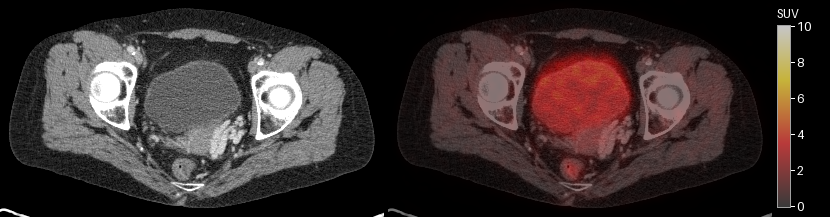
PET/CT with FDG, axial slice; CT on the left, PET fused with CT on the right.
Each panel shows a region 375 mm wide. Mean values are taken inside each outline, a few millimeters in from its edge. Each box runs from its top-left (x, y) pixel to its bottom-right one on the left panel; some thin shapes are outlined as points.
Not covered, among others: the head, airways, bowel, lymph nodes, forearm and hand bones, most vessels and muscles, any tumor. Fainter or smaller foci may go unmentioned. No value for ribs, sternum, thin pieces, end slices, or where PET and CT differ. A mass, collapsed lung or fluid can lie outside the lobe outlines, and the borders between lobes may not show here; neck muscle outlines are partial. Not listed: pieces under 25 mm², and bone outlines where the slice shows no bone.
Pelvic level.
Structures:
Urinary bladder: (145, 61) to (240, 131); peak SUV 4.3 in this picture
Left external iliac or femoral artery: (258, 57) to (264, 64)
Right external iliac or femoral artery: (127, 45) to (134, 53)
Left external iliac or femoral vein: (248, 59) to (258, 72)
Right external iliac or femoral vein: (135, 50) to (143, 63)
Left gluteus maximus: outline (332, 130) (335, 131) (334, 144) (324, 157) (271, 170) (232, 189) (220, 192) (211, 189) (224, 174) (256, 154); SUVmean 0.5
Right gluteus maximus: outline (48, 108) (61, 121) (123, 145) (139, 161) (160, 174) (167, 189) (163, 192) (153, 189) (101, 158) (51, 146) (45, 138); SUVmean 0.5
Left gluteus medius: (299, 73) to (340, 138); SUVmean 0.8
Right gluteus medius: (45, 57) to (77, 121); SUVmean 0.8
Left gluteus minimus: outline (313, 70) (318, 71) (320, 85) (317, 107) (297, 127) (292, 127) (295, 117) (307, 103); SUVmean 0.8
Right gluteus minimus: outline (70, 67) (73, 68) (78, 87) (95, 116) (85, 113) (71, 98) (68, 92); SUVmean 0.8
Left iliopsoas: (265, 48) to (309, 70); SUVmean 0.7
Right iliopsoas: (84, 34) to (129, 60); SUVmean 0.8
Left ilium and acetabulum: (251, 70) to (301, 140); SUVmean 0.8
Right ilium and acetabulum: (90, 62) to (137, 129); SUVmean 0.9
Coccyx or lowest sacrum: (178, 184) to (203, 190)
Left femur: (269, 88) to (289, 106)
Right femur: (90, 73) to (120, 102); SUVmean 0.6
On PET there is increased uptake at (185, 67) to (190, 73), (197, 75) to (211, 83) and (208, 66) to (224, 76), in or next to the urinary bladder (highest among them: peak SUV 4.3 in this picture).